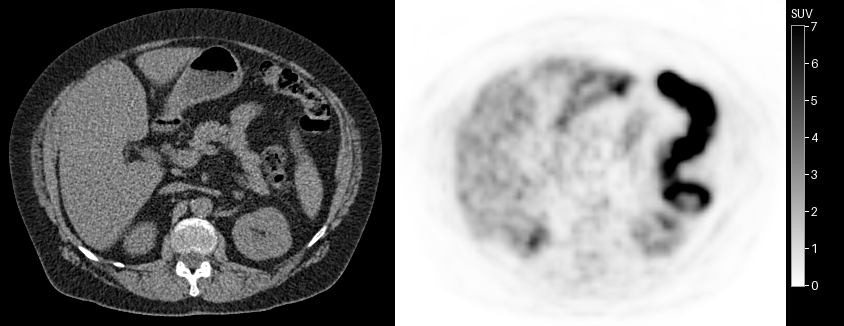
FDG PET/CT, transverse slice; CT on the left, PET in inverted gray scale on the right.
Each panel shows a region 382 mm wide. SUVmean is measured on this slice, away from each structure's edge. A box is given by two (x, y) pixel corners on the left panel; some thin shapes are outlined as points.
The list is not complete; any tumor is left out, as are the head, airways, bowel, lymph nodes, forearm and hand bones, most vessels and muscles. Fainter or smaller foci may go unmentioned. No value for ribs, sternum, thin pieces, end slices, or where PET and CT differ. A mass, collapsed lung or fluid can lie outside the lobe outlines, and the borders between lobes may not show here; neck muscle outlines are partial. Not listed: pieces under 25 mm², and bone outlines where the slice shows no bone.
Abdominal level.
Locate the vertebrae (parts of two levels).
At (176, 218)-(213, 234) and (176, 261)-(182, 274) and (202, 261)-(210, 275) and (179, 267)-(206, 295).
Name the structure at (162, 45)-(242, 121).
Stomach with its contents, mean SUV 2.6; within 1 cm of its outline or inside it: peak above the display maximum of SUV 7.
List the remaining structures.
Right psoas muscle: (162, 238)-(170, 258)
Left psoas muscle: (217, 239)-(224, 257)
Right ribs: (79, 246)-(96, 260) and (113, 262)-(122, 266)
Aorta: (190, 196)-(212, 217); mean SUV 1.6, below the liver
IVC: (163, 182)-(186, 192)
Spleen: (291, 132)-(323, 217)
Left rib: (310, 226)-(326, 245)
Left adrenal: (234, 192)-(241, 198)
Left paraspinal muscles: (202, 270)-(264, 300); mean SUV 0.6
Right paraspinal muscles: (122, 273)-(187, 300); mean SUV 0.7
Pancreas: (191, 121)-(235, 151) and (236, 146)-(267, 194); mean SUV 1.2, below the liver
Right kidney: (123, 222)-(156, 254); mean SUV 3.8, above the liver
Left kidney: (233, 207)-(290, 258); mean SUV 2.6, above the liver
Liver: (57, 61)-(162, 249) and (136, 47)-(199, 84); mean SUV 2.0
Portal or splenic vein: (171, 146)-(216, 166); mean SUV 1.2, below the liver
On PET there is increased uptake at (268, 219)-(276, 227), in or next to the left kidney (SUV up to 4.7 here). On PET there is increased uptake at (133, 230)-(145, 248), in or next to the right kidney (SUV up to 5.4 here).
Further areas of uptake in the abdomen or pelvis: (262, 70)-(322, 210); peak above the display maximum of SUV 7.